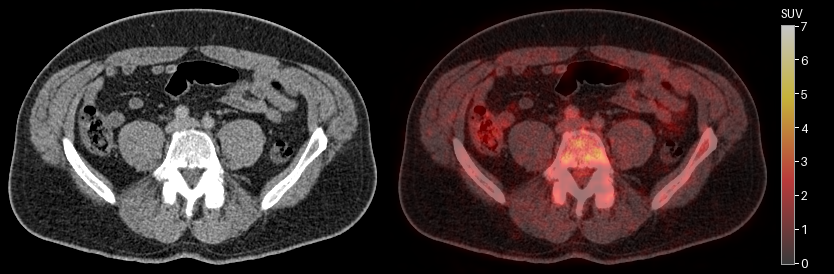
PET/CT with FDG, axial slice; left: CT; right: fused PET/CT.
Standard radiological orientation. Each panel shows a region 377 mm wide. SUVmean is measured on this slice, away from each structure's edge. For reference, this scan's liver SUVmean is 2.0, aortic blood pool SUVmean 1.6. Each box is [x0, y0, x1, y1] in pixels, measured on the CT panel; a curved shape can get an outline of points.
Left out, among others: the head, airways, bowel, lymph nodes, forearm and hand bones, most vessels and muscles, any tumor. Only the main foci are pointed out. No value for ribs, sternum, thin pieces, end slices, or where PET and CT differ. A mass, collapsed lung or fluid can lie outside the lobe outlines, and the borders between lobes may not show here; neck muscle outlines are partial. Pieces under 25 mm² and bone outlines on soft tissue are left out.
Lower abdomen, at the iliac crests.
| Structure | Location | Uptake |
|---|---|---|
| left common iliac artery | [202, 116, 213, 129] | - |
| right common iliac artery | [174, 105, 187, 120] | - |
| left common iliac vein | [181, 117, 200, 129] | - |
| right common iliac vein | [165, 121, 180, 133] | - |
| left paraspinal muscles | [196, 196, 255, 241] | mean SUV 0.8 |
| right paraspinal muscles | [124, 187, 184, 238] | mean SUV 0.9 |
| left gluteus medius | [279, 161, 320, 209] | mean SUV 0.6 |
| right gluteus medius | outline 71,173 76,174 99,198 103,199 103,206 90,203 74,189 70,181 | - |
| left psoas muscle | [219, 121, 261, 166] | mean SUV 1.0 |
| right psoas muscle | [119, 122, 164, 167] | mean SUV 0.9 |
| left iliac bone | outline 319,127 326,136 326,147 313,157 297,181 272,206 262,209 265,194 296,167 314,130 | mean SUV 1.8 |
| right iliac bone | outline 64,137 69,139 84,166 112,191 115,203 105,200 76,172 65,155 | mean SUV 1.4 |
| vertebra | [154, 130, 223, 213] | mean SUV 2.8 |